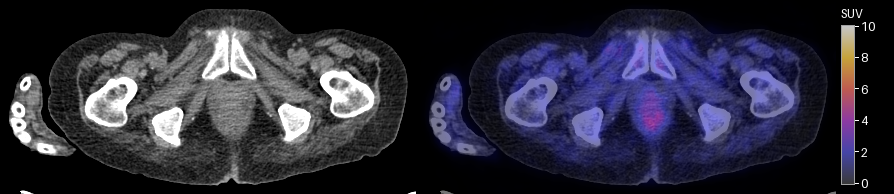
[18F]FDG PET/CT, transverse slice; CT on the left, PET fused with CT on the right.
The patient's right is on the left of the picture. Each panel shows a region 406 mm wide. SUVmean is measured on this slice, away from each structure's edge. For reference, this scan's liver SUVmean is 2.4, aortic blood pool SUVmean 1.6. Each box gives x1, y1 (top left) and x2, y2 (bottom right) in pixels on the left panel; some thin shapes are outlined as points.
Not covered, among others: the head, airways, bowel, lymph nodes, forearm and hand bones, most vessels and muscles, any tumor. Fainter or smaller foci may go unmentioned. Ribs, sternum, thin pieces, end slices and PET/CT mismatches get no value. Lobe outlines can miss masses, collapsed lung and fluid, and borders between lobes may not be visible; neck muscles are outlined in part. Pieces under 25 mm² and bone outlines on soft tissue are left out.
Pelvis.
Left gluteus maximus x1=254 y1=123 x2=358 y2=163: SUVmean about 1.0. Right gluteus maximus, x1=112 y1=130 x2=212 y2=165, SUVmean about 1.0. Left iliopsoas: x1=316 y1=55 x2=333 y2=69. Right iliopsoas x1=123 y1=59 x2=141 y2=75: SUVmean about 1.9. The left ischium is at x1=279 y1=104 x2=310 y2=142, SUVmean about 1.6. Left pubic bone, x1=231 y1=33 x2=255 y2=80, SUVmean about 2.3. Right ischium, x1=153 y1=107 x2=182 y2=146, SUVmean about 1.6. The right pubic bone is at x1=202 y1=30 x2=227 y2=80, SUVmean about 2.2. Left femur x1=320 y1=70 x2=373 y2=117: SUVmean about 1.4. Right femur, x1=85 y1=77 x2=137 y2=126, SUVmean about 1.2.
Further areas of uptake in the abdomen or pelvis: x1=227 y1=119 x2=233 y2=125; peak SUV 4.3 in this picture.